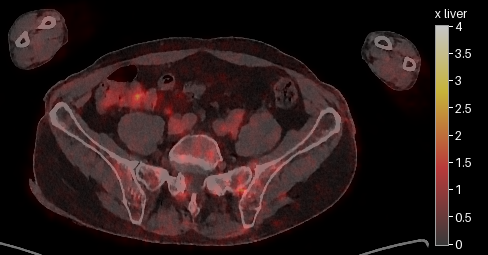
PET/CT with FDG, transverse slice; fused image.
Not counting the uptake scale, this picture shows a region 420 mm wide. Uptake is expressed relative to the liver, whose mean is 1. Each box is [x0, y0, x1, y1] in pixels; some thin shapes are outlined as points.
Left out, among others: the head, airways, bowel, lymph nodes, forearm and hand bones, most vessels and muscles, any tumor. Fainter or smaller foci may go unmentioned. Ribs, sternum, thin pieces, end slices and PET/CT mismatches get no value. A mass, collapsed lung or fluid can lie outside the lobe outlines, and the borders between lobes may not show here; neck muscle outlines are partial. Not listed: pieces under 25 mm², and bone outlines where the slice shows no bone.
Pelvis.
Left iliac artery at [228, 109, 245, 128]. Right iliac artery: [182, 113, 195, 125]. Left iliac vein: [214, 119, 232, 135]. Right iliac vein at [168, 118, 184, 134]. Left paraspinal muscles [200, 201, 236, 235]: about 0.2 x liver. Right paraspinal muscles [148, 198, 187, 232]: about 0.3 x liver. The left gluteus maximus is at [263, 198, 290, 215]. Right gluteus maximus: [94, 192, 121, 214]. The left gluteus medius is at outline 331,138 335,138 332,152 309,177 275,200 266,198 269,187 286,167, about 0.2 x liver. The right gluteus medius is at outline 57,130 93,153 113,173 119,186 118,195 111,194 69,160 54,137, about 0.2 x liver. Left iliopsoas muscle, [236, 113, 313, 161], about 0.2 x liver. Right psoas muscle [119, 113, 161, 151]: about 0.2 x liver. The right iliacus muscle is at outline 83,122 92,130 110,136 127,152 127,155 119,154 103,145 85,128. The left iliac bone is at outline 327,106 340,115 337,133 280,167 263,192 254,225 244,228 238,206 253,179 255,167 291,151 312,131 321,111, about 0.5 x liver. Right iliac bone, outline 58,101 67,103 77,123 92,140 118,157 134,161 133,174 145,195 139,225 129,219 120,183 111,166 84,143 51,122 49,111, about 0.4 x liver. The sacrum is at [135, 163, 185, 193] and [204, 166, 252, 194] and [189, 194, 199, 213], about 0.6 x liver. Vertebra [169, 135, 222, 168]: about 0.7 x liver.